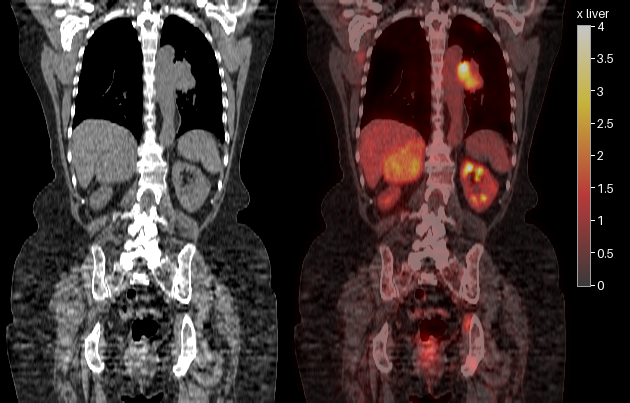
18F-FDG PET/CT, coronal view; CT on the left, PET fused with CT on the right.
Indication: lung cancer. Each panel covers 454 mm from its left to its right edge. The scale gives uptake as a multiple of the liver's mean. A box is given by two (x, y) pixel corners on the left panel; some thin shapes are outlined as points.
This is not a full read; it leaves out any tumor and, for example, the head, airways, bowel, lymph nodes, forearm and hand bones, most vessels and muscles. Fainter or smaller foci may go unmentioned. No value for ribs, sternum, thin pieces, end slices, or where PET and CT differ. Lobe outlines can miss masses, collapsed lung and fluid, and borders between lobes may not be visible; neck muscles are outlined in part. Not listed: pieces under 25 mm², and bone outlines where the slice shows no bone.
The plane lies in the back part of the trunk.
On this slice:
Left kidney: (172, 159)-(210, 211); mean uptake 1.6 times the liver's
Right kidney: (89, 187)-(111, 208)
Liver: (72, 119)-(135, 186); here 1.1 times the whole liver's mean
Left lower lobe: (176, 81)-(222, 136) and (218, 134)-(222, 140); mean uptake 0.3 times the liver's
Right lower lobe: (74, 53)-(142, 140); mean uptake 0.4 times the liver's
Left upper lobe: (161, 16)-(220, 86); mean uptake 0.3 times the liver's
Right upper lobe: (87, 19)-(140, 58); mean uptake 0.3 times the liver's
Spleen: (178, 131)-(221, 174); mean uptake 0.7 times the liver's
Aorta: (156, 44)-(175, 146); mean uptake 0.8 times the liver's
Left deep back muscles: (152, 0)-(164, 8) and (163, 237)-(167, 240)
Right deep back muscles: (102, 231)-(126, 255) and (127, 0)-(142, 15); mean uptake 0.3 times the liver's
Left gluteus maximus: (217, 281)-(238, 346); mean uptake 0.2 times the liver's
Right gluteus maximus: (52, 266)-(83, 374) and (59, 381)-(73, 402); mean uptake 0.2 times the liver's
Left gluteus medius: (193, 253)-(216, 315); mean uptake 0.2 times the liver's
Right gluteus medius: (81, 253)-(92, 293); mean uptake 0.3 times the liver's
Left psoas: (162, 191)-(171, 215)
Right psoas: (131, 184)-(134, 193)
Left ilium: (174, 244)-(194, 302); mean uptake 0.5 times the liver's
Left hip bone: (173, 316)-(195, 377); mean uptake 0.6 times the liver's
Right ilium: (91, 247)-(107, 299); mean uptake 0.6 times the liver's
Right hip bone: (85, 322)-(104, 374); mean uptake 0.4 times the liver's
Sacrum: (148, 253)-(177, 296) and (105, 259)-(132, 296) and (130, 272)-(148, 283); mean uptake 0.5 times the liver's
Left clavicle: (198, 0)-(209, 5)
Right clavicle: (71, 0)-(93, 11); mean uptake 0.4 times the liver's
Left humerus: (224, 0)-(246, 18); mean uptake 0.2 times the liver's
Right humerus: (56, 6)-(66, 18)
Left scapula: (205, 3)-(235, 33); mean uptake 0.4 times the liver's
Right scapula: (52, 0)-(88, 52); mean uptake 0.4 times the liver's
Vertebrae (parts of 17 levels): (143, 0)-(151, 8) and (138, 6)-(167, 21) and (127, 9)-(134, 15) and (138, 19)-(157, 36) and (142, 37)-(156, 52) and (143, 50)-(154, 65) and (144, 66)-(153, 77) and (145, 78)-(153, 93) and (148, 94)-(151, 96) and (147, 116)-(153, 118) and (148, 122)-(151, 127) and (146, 131)-(153, 133) and (143, 134)-(156, 149) and (139, 150)-(161, 165) and (139, 169)-(165, 190) and (137, 187)-(144, 199) and (152, 187)-(160, 202) and outline (135, 203) (138, 206) (138, 216) (145, 212) (148, 219) (152, 206) (155, 206) (156, 215) (162, 216) (166, 224) (162, 224) (161, 221) (154, 221) (152, 218) (151, 233) (150, 236) (146, 236) (143, 224) (140, 225) (135, 233) (132, 233) (134, 218) (121, 218) (120, 215) (117, 215) (114, 221) (114, 212) (129, 212) and (128, 225)-(131, 233) and (152, 225)-(156, 236) and (127, 231)-(153, 249) and outline (154, 241) (157, 241) (157, 249) (153, 258) (146, 258) (145, 255) (133, 255) (129, 261) (126, 261) (124, 258) (124, 253) (134, 253) (138, 247) (142, 247) (143, 250) (152, 250) and (124, 244)-(126, 249); mean uptake 0.7 times the liver's
Right ribs: (104, 9)-(122, 21) and (132, 22)-(137, 27) and (87, 31)-(92, 36) and (78, 47)-(83, 55) and (76, 62)-(80, 71) and (74, 78)-(77, 83) and (72, 87)-(77, 96) and (71, 106)-(74, 118) and (68, 128)-(71, 136) and (67, 153)-(70, 161) and (72, 175)-(74, 186)
Left ribs: (171, 9)-(193, 21) and (158, 19)-(162, 27) and (206, 34)-(211, 40) and (215, 53)-(219, 61) and (220, 69)-(223, 77) and (222, 84)-(226, 90) and (223, 97)-(227, 108) and (223, 112)-(225, 124) and (225, 134)-(228, 143) and (224, 156)-(227, 165) and (218, 181)-(221, 190)
On PET there is increased uptake at (175, 162)-(185, 174), (187, 169)-(195, 180) and (193, 194)-(197, 199), in or next to the left kidney (highest among them: peak above 4 times the liver's mean, the top of the scale).
There is a focus of increased uptake in the chest, left of the midline, next to the aorta and the left lower lobe (peak above 4 times the liver's mean, the top of the scale), at (169, 59)-(192, 90). A focus of increased uptake lies in the lower chest or upper abdomen, right of the midline, at (113, 150)-(116, 152); peak uptake 2.0 times the liver's mean.
There is increased uptake at (120, 159)-(131, 174) (peak uptake 2.5 times the liver's mean).